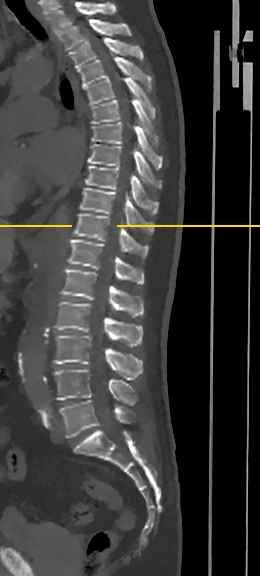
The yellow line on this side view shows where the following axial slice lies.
The line crosses the T11 vertebral body.
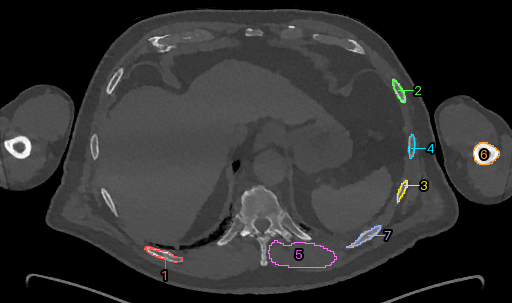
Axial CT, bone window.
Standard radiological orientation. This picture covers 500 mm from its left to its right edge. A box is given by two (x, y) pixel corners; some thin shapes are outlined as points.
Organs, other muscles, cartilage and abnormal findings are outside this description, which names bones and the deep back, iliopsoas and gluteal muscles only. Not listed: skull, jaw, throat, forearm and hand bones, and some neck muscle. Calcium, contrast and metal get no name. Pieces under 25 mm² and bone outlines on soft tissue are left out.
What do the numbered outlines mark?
1: right rib 10
2: left rib 7
3: left rib 9
4: left rib 8
5: left paraspinal muscles
6: left humerus
7: left rib 10
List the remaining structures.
Part of T10: (261, 239)-(268, 264)
T11: (233, 185)-(292, 244)
Left rib 6: (352, 44)-(364, 53)
Left rib 11: (282, 213)-(312, 240)
Right rib 7: (106, 68)-(122, 93)
Right rib 8: (91, 134)-(97, 159)
Right rib 9: (101, 188)-(117, 216)
Right rib 11: (216, 215)-(241, 245)
Sternum: (247, 29)-(252, 35)
Right humerus: (4, 135)-(31, 160)
Right paraspinal muscles: (191, 242)-(259, 275)